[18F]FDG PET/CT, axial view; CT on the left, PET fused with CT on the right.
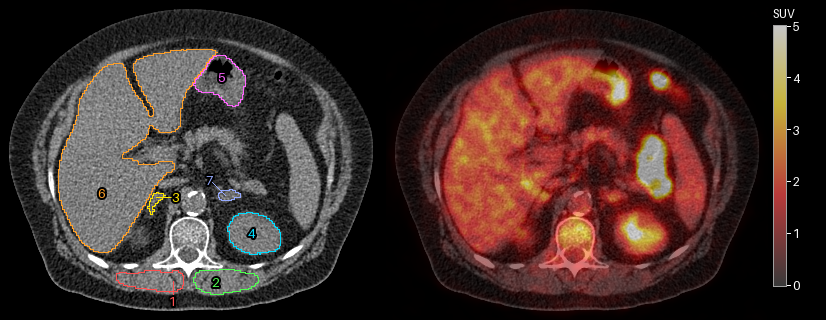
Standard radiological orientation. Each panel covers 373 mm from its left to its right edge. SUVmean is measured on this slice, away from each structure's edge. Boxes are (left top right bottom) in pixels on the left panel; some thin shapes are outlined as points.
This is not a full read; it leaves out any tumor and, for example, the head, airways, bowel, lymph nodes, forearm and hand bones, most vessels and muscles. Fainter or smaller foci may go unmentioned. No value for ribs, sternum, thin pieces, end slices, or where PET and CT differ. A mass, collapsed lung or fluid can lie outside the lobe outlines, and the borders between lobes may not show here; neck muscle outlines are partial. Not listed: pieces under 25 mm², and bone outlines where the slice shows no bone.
Abdomen.
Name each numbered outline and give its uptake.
1: right paraspinal muscles, mean SUV 0.6
2: left paraspinal muscles, mean SUV 0.6
3: right adrenal
4: left kidney, mean SUV 3.2
5: stomach with its contents, mean SUV 2.9; within 1 cm of its outline or inside it: peak above the display maximum of SUV 5
6: liver, mean SUV 2.1
7: left adrenal
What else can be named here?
Right kidney: (139 233 143 242)
Pancreas: (190 126 242 157) and (241 180 265 194); mean SUV 1.8
Spleen: (275 113 320 228); mean SUV 1.6
Aorta: (183 192 206 214); mean SUV 1.6
IVC: (158 178 180 188)
Portal or splenic vein: (138 144 175 160) and (233 181 238 186); mean SUV 1.6
Vertebra: (153 216 222 274); mean SUV 2.9
Right ribs: (49 170 54 197) and (89 253 108 266) and (124 264 137 268)
Left ribs: (284 246 302 257) and (250 263 263 268)
Increased uptake in or close to the left kidney lies at (239 221 259 240); peak above the display maximum of SUV 5.
There is also increased uptake at (266 73 280 87) (peak above the display maximum of SUV 5), outside the named organs. Uptake is also increased at (251 136 284 196) (peak above the display maximum of SUV 5).